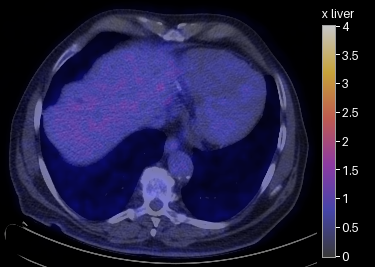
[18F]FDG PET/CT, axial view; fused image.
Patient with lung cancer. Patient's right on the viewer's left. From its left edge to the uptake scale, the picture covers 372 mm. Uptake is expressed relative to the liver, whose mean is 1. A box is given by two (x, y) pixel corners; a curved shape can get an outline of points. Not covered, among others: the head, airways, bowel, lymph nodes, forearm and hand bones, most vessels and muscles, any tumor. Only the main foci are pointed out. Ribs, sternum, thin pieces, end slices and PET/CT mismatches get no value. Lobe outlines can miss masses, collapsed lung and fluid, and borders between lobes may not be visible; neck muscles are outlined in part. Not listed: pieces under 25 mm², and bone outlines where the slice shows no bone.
Level of the lung bases and upper abdomen.
| Structure | Location | Uptake |
|---|---|---|
| liver | (44, 45)-(174, 162) | here 0.9 times the whole liver's mean |
| lower lobe of the left lung | (182, 132)-(277, 220) | about 0.4 x liver |
| lower lobe of the right lung | (41, 130)-(165, 218) | about 0.5 x liver |
| middle lobe of the right lung | outline (105, 32) (113, 35) (111, 43) (95, 55) (79, 76) (64, 81) (52, 102) (44, 103) (55, 73) (68, 59) (87, 47) (96, 36) | - |
| upper lobe of the left lung | (253, 76)-(279, 135) | about 0.2 x liver |
| heart muscle | outline (243, 69) (256, 72) (265, 84) (266, 95) (262, 111) (252, 127) (239, 138) (226, 144) (212, 144) (201, 133) (221, 135) (244, 122) (257, 104) (258, 81) (250, 75) (244, 75) (228, 82) (203, 110) (196, 123) (192, 114) (194, 102) (220, 77) | about 0.6 x liver |
| left ventricle | (197, 76)-(258, 134) | about 0.7 x liver |
| right ventricle | (176, 49)-(245, 100) | about 0.6 x liver |
| aorta | (168, 152)-(193, 180) | about 0.8 x liver |
| IVC | (140, 109)-(165, 127) | - |
| left paraspinal muscles | (159, 219)-(197, 241) | about 0.3 x liver |
| right paraspinal muscles | (110, 218)-(150, 238) | about 0.3 x liver |
| sternum | (164, 30)-(183, 40) | - |
| vertebrae (parts of three levels) | (130, 172)-(179, 223) and (152, 218)-(159, 225) and (151, 230)-(154, 235) | about 0.7 x liver |
| right ribs | (53, 55)-(65, 71) and (35, 101)-(40, 130) and outline (40, 159) (43, 162) (58, 198) (73, 215) (69, 213) (52, 194) (43, 176) (39, 162) and (108, 210)-(132, 222) | - |
| left ribs | (276, 78)-(285, 108) and (277, 127)-(285, 150) and (261, 165)-(274, 192) and outline (181, 215) (186, 218) (208, 223) (224, 223) (224, 226) (217, 228) (197, 226) (187, 222) (185, 219) (182, 220) | - |